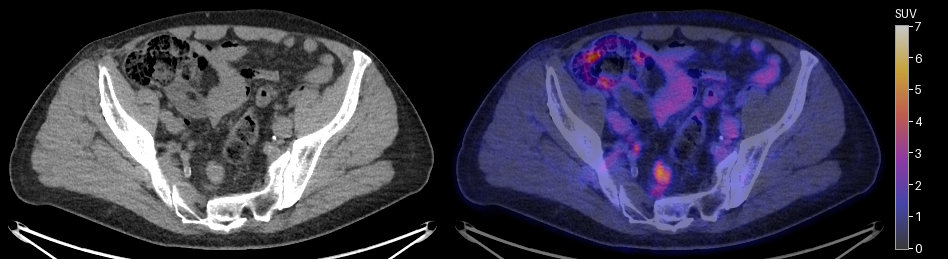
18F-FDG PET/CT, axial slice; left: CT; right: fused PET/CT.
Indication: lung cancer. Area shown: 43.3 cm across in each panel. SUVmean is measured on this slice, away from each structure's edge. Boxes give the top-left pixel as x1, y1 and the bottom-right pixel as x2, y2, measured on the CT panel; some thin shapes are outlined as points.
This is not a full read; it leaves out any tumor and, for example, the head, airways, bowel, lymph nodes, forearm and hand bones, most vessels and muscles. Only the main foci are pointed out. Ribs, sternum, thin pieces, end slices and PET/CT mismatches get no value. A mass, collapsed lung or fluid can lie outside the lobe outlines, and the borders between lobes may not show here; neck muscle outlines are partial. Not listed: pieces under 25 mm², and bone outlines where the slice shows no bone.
The slice passes through the pelvis.
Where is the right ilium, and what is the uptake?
Outline 100,66 108,74 120,107 151,136 155,159 169,188 169,198 163,199 158,194 149,171 131,155 106,121 98,83; SUVmean about 0.8.
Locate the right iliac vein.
At x1=166 y1=119 x2=181 y2=133.
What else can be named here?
Right gluteus minimus: outline 88,68 95,75 100,112 122,145 123,152 100,135 86,114 83,85; SUVmean about 0.7
Right gluteus medius: outline 74,74 79,75 81,81 82,119 94,136 133,170 132,173 104,160 76,157 45,144 43,127 51,107 64,81; SUVmean about 0.7
Left iliopsoas: x1=293 y1=65 x2=353 y2=134; SUVmean about 0.6
Left iliac vein: x1=274 y1=119 x2=291 y2=136; SUVmean about 2.2
Left iliac artery: x1=280 y1=113 x2=288 y2=119
Left gluteus medius: outline 376,80 383,84 392,104 393,131 390,138 368,159 314,184 323,163 367,116; SUVmean about 0.7
Left gluteus maximus: outline 380,163 389,167 390,176 378,186 303,221 277,224 279,219 319,192 361,169; SUVmean about 0.7
Right gluteus maximus: outline 45,145 130,180 167,207 178,219 180,228 163,227 108,199 47,181 35,163 36,150; SUVmean about 0.7
Right iliopsoas: x1=107 y1=63 x2=158 y2=128; SUVmean about 0.6
Sacrum: outline 285,153 288,153 288,160 281,175 281,201 267,220 256,219 246,205 240,211 245,220 226,231 203,223 184,222 177,214 172,200 174,190 197,217 204,219 210,200 264,190 270,182 269,167; SUVmean about 0.9
Left gluteus minimus: outline 367,72 374,80 369,108 353,129 333,143 334,135 354,113; SUVmean about 0.8
Left ilium: outline 355,51 370,59 360,79 355,108 344,125 323,144 299,198 290,206 280,208 284,173 294,143 321,129 341,109 354,76; SUVmean about 1.0
Right iliac artery: x1=160 y1=111 x2=172 y2=121
There is also increased uptake at x1=209 y1=167 x2=217 y2=178 (peak SUV 4.9 in this picture), outside the named organs.